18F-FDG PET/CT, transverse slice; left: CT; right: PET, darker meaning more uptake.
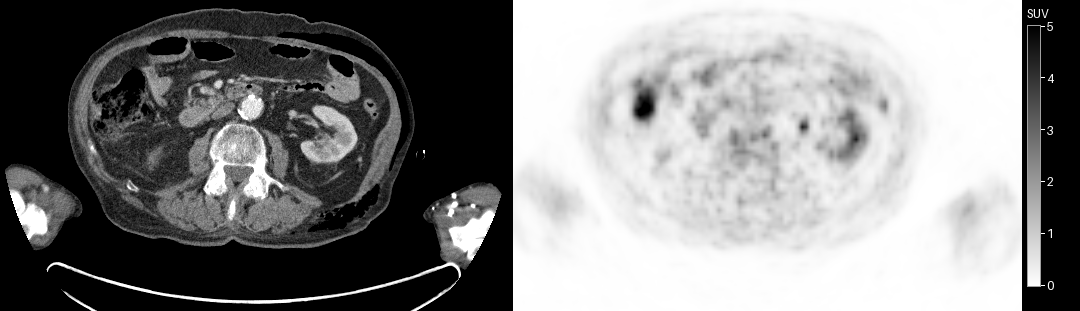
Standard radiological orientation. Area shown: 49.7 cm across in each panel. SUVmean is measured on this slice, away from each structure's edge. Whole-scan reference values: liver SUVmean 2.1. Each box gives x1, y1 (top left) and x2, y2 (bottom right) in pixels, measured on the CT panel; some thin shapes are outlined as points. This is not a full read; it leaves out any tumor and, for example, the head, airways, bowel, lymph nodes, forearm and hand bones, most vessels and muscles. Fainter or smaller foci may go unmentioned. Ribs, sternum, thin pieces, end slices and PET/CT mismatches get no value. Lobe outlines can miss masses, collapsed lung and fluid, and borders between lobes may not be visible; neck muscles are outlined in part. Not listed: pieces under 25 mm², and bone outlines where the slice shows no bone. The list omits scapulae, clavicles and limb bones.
Abdomen.
Left kidney, x1=301 y1=105 x2=356 y2=162, SUVmean 2.3, similar to the liver. Right kidney at x1=151 y1=151 x2=157 y2=159. Pancreas at x1=209 y1=97 x2=216 y2=102. Aorta x1=240 y1=96 x2=263 y2=118: SUVmean 1.4, below the liver. The inferior vena cava is at x1=212 y1=103 x2=233 y2=118. Left deep back muscles x1=243 y1=192 x2=308 y2=232: SUVmean 0.8. Right deep back muscles, x1=161 y1=191 x2=225 y2=228, SUVmean 0.7. Left psoas, x1=268 y1=134 x2=285 y2=175, SUVmean 0.6. Right psoas x1=189 y1=136 x2=208 y2=173: SUVmean 0.8. Vertebrae (parts of two levels) x1=204 y1=123 x2=287 y2=198 and x1=211 y1=180 x2=225 y2=193 and x1=244 y1=182 x2=257 y2=196 and x1=228 y1=203 x2=234 y2=218: SUVmean 1.6. Right rib at x1=127 y1=180 x2=137 y2=190.
There is increased uptake outside the named organs at x1=122 y1=95 x2=139 y2=117 (peak above SUV 5, the top of the scale).